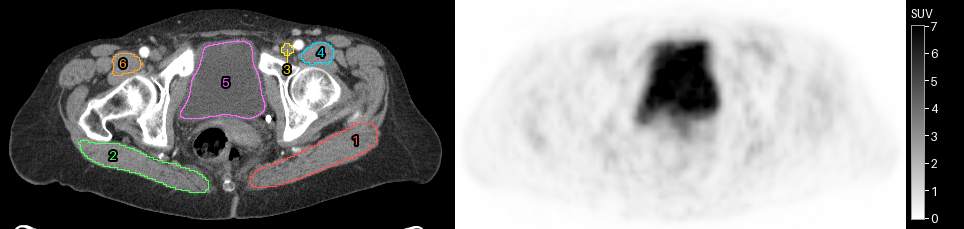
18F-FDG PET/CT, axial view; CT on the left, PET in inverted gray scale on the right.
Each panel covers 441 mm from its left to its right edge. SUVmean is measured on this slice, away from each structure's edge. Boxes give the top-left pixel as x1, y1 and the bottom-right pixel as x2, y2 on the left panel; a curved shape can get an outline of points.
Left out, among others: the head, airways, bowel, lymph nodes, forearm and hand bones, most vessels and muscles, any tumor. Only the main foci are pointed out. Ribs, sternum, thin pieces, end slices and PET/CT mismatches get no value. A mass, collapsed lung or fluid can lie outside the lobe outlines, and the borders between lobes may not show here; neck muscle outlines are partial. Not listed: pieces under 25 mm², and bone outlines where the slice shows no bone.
The slice passes through the pelvis.
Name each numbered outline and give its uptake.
1: left gluteus maximus, SUVmean about 0.7
2: right gluteus maximus, SUVmean about 0.7
3: left femoral vein
4: left iliopsoas, SUVmean about 1.3
5: urinary bladder, peak over SUV 7, where the scale ends
6: right iliopsoas, SUVmean about 0.7
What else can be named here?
Left femoral artery: x1=294 y1=39 x2=303 y2=49
Right femoral artery: x1=140 y1=47 x2=148 y2=56
Right femoral vein: x1=150 y1=50 x2=160 y2=59
Left hip bone around the acetabulum: outline 261,53 299,68 296,76 289,77 286,92 290,99 316,113 316,118 305,130 289,141 283,138 286,116 280,82 276,76 258,67; SUVmean about 1.1
Right acetabulum, superior pubic ramus and ischium: outline 187,48 194,51 196,61 193,72 175,75 169,80 165,146 147,144 143,141 138,119 160,101 160,87 154,79; SUVmean about 1.1
Coccyx or lowest sacrum: x1=224 y1=180 x2=231 y2=190
Left femur: x1=292 y1=67 x2=341 y2=111 and x1=352 y1=112 x2=359 y2=120; SUVmean about 0.6
Right femur: x1=78 y1=76 x2=155 y2=140; SUVmean about 0.6